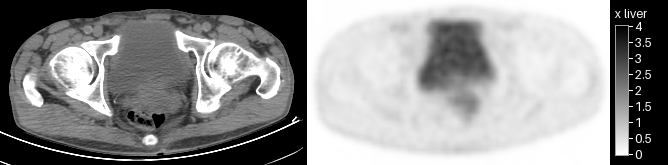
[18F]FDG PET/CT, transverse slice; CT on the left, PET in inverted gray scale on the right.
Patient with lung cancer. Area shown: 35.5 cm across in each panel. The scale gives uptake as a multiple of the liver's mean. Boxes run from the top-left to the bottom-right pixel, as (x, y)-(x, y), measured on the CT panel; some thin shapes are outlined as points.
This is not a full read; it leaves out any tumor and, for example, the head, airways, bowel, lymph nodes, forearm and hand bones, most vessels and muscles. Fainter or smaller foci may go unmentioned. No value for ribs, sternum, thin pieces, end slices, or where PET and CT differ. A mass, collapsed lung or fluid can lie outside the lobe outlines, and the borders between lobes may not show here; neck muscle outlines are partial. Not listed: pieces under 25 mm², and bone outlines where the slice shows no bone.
Pelvis.
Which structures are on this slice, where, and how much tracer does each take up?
Structures:
- Bladder: (110, 25)-(186, 90); up to 3.2 x liver
- Left femoral artery: (202, 22)-(210, 31)
- Right external iliac or femoral artery: (83, 26)-(91, 33)
- Left femoral vein: (194, 24)-(202, 33)
- Right external iliac or femoral vein: (92, 26)-(102, 36)
- Left gluteus maximus: outline (251, 99) (280, 99) (284, 104) (282, 110) (272, 117) (230, 130) (173, 140) (168, 138) (169, 133) (175, 129) (220, 116); about 0.4 x liver
- Right gluteus maximus: (17, 101)-(133, 145); about 0.4 x liver
- Right gluteus medius: (14, 59)-(26, 87)
- Left iliopsoas muscle: (217, 24)-(240, 39); about 0.4 x liver
- Right iliopsoas muscle: (55, 28)-(82, 41); about 0.4 x liver
- Left acetabulum, superior pubic ramus and ischium: outline (176, 31) (214, 42) (204, 58) (203, 69) (208, 76) (224, 80) (230, 88) (219, 98) (218, 107) (210, 112) (200, 112) (196, 108) (199, 90) (196, 58) (191, 51) (186, 52) (179, 47); about 0.5 x liver
- Right pelvic bone around the acetabulum: outline (115, 36) (119, 37) (116, 51) (103, 63) (102, 95) (110, 112) (107, 115) (73, 98) (67, 92) (93, 81) (98, 74) (99, 68) (95, 59) (81, 45) (89, 41) (106, 41); about 0.7 x liver
- Coccyx or lowest sacrum: (143, 135)-(156, 144)
- Left femur: (207, 42)-(279, 98); about 0.2 x liver
- Right femur: (49, 46)-(93, 90) and (24, 76)-(41, 105); about 0.3 x liver